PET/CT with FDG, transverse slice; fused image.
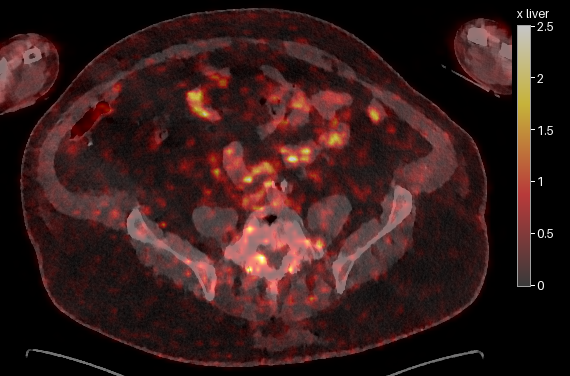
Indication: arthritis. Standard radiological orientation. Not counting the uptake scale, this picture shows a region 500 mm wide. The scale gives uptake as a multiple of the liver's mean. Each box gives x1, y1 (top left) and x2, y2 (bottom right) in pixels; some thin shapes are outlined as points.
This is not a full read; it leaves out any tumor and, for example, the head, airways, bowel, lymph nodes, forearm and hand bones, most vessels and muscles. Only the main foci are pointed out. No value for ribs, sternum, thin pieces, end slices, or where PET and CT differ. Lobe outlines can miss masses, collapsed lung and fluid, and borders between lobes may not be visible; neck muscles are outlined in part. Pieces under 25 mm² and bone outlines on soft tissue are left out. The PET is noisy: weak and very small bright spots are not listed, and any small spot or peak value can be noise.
The slice passes through the pelvis.
Outlined structures:
- Left common iliac artery: x1=281 y1=180 x2=293 y2=191
- Right common iliac artery: x1=263 y1=180 x2=274 y2=190
- Left common iliac vein: x1=268 y1=189 x2=287 y2=204
- Right common iliac vein: x1=241 y1=192 x2=260 y2=208
- Left deep back muscles: x1=281 y1=275 x2=331 y2=319; mean uptake 0.4 times the liver's
- Right deep back muscles: x1=220 y1=274 x2=267 y2=319; mean uptake 0.3 times the liver's
- Left gluteus medius: x1=349 y1=217 x2=411 y2=285; mean uptake 0.2 times the liver's
- Right gluteus medius: x1=132 y1=243 x2=197 y2=293; mean uptake 0.2 times the liver's
- Left psoas: x1=308 y1=197 x2=348 y2=239; mean uptake 0.3 times the liver's
- Left iliacus: outline 388,192 391,205 385,224 350,251 340,253 349,235 380,210 381,200; mean uptake 0.2 times the liver's
- Right psoas: x1=195 y1=206 x2=236 y2=237; mean uptake 0.2 times the liver's
- Right iliacus: x1=157 y1=229 x2=202 y2=257; mean uptake 0.3 times the liver's
- Left ilium: outline 398,185 410,193 410,212 397,227 371,244 355,260 347,274 343,292 339,293 333,263 352,256 388,223 393,209 394,188; mean uptake 0.4 times the liver's
- Right ilium: outline 136,205 139,205 143,223 159,240 187,259 208,263 214,268 211,301 185,262 166,250 130,236 126,219; mean uptake 0.4 times the liver's
- Vertebrae (parts of two levels): x1=226 y1=219 x2=323 y2=281 and x1=272 y1=285 x2=275 y2=293; mean uptake 0.6 times the liver's